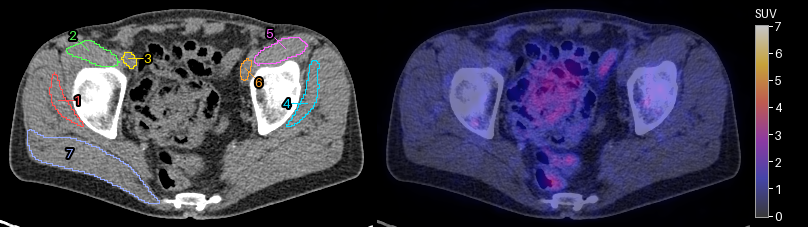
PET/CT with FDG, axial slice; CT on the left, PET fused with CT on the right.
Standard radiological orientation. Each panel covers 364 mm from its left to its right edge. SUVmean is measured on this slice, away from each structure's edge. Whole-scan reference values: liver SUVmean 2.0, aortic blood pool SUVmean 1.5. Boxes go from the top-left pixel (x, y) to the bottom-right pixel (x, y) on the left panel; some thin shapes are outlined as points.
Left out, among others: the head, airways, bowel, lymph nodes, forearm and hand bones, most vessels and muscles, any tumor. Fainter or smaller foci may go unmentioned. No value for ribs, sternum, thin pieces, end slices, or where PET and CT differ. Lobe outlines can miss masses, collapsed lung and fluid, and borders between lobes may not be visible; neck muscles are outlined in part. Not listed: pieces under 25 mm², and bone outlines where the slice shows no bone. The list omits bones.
The slice passes through the pelvis.
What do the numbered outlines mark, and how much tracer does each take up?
1: right gluteus minimus, SUVmean 0.8
2: right iliopsoas, SUVmean 0.9
3: right external iliac or femoral vein
4: left gluteus minimus, SUVmean 0.8
5: left iliopsoas, SUVmean 0.8
6: left external iliac or femoral vein
7: right gluteus maximus, SUVmean 0.5
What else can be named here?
Left external iliac or femoral artery: (248, 47) to (259, 60)
Right external iliac or femoral artery: (117, 49) to (123, 56)
Left gluteus maximus: (232, 132) to (340, 197); SUVmean 0.6
Left gluteus medius: (285, 61) to (345, 139); SUVmean 0.7
Right gluteus medius: (23, 70) to (62, 136); SUVmean 0.7